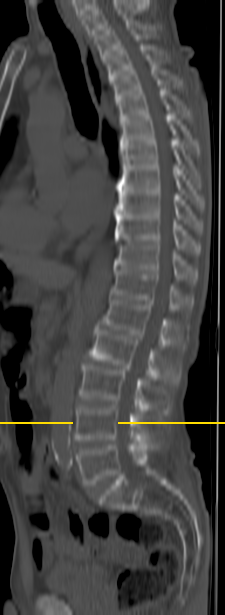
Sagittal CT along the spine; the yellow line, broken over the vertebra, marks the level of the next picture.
Level: L4.
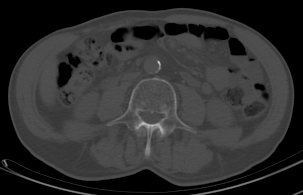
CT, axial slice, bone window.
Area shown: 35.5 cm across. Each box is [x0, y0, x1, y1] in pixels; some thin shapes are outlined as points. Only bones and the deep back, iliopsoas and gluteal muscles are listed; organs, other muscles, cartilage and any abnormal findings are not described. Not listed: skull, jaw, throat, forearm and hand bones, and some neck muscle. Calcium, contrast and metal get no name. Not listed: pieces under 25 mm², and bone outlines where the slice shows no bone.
| Structure | Location |
|---|---|
| L4 | outline 152,78 162,79 172,87 176,116 194,131 175,127 169,133 162,133 158,128 154,129 147,156 147,130 143,125 131,130 123,122 107,124 126,112 136,85 142,80 |
| left paraspinal muscles | [154, 134, 209, 171] |
| right paraspinal muscles | [92, 131, 143, 168] |
| left psoas muscle | [180, 87, 203, 124] |
| right psoas muscle | [98, 84, 125, 118] |